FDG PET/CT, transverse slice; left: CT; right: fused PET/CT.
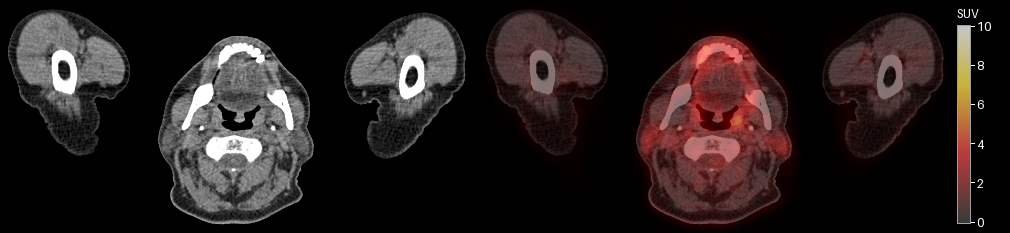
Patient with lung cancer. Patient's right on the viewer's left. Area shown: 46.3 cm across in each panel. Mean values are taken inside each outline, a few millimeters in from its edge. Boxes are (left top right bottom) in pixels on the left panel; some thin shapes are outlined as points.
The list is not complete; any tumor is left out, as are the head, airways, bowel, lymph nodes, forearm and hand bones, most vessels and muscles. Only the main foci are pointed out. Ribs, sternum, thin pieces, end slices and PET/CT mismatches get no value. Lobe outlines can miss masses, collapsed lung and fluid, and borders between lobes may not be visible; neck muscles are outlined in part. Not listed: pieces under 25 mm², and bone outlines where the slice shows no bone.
Level of the upper cervical spine.
Outlined structures:
Left humerus: (399 53 423 98); mean SUV 0.4
Right humerus: (52 49 76 94); mean SUV 0.4
Cervical vertebra: (208 137 260 160); mean SUV 1.9
There is a focus of increased uptake at the level of the upper neck, left of the midline, in front of the spine (SUV up to 4.9 here), at (254 112 267 128). A focus of increased uptake lies at the level of the upper neck, over 4 cm in front of the spine, near the midline, at (219 45 234 69); SUV up to 4.5 here. There is a focus of increased uptake at the level of the upper neck, left of the midline, in front of the spine (SUV up to 4.0 here), at (268 97 274 108). Focal uptake at the level of the upper neck, over 4 cm in front of the spine, at (250 54 257 59): SUV up to 3.7 here.